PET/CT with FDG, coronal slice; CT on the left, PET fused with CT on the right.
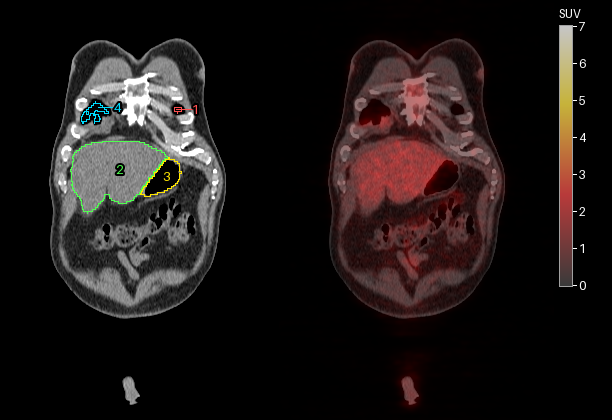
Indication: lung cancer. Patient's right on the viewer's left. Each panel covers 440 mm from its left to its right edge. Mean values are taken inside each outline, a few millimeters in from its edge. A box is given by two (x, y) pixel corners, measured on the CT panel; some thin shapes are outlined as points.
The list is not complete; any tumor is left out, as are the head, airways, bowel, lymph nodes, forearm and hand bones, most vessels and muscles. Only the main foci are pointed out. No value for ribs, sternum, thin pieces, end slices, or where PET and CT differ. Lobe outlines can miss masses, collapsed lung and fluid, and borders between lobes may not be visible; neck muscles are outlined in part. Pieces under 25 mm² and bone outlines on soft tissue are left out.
The plane lies in the front part of the trunk.
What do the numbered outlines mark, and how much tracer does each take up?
1: left upper lobe
2: liver, SUVmean 1.8
3: stomach, SUVmean 0.8
4: right middle lobe
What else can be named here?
Sternum: (124, 75)-(149, 125)
Right ribs: (76, 99)-(85, 110) and (72, 127)-(74, 136)
Left rib: (189, 112)-(192, 121)